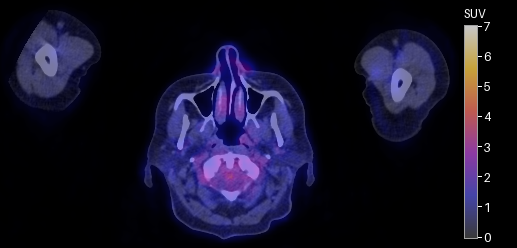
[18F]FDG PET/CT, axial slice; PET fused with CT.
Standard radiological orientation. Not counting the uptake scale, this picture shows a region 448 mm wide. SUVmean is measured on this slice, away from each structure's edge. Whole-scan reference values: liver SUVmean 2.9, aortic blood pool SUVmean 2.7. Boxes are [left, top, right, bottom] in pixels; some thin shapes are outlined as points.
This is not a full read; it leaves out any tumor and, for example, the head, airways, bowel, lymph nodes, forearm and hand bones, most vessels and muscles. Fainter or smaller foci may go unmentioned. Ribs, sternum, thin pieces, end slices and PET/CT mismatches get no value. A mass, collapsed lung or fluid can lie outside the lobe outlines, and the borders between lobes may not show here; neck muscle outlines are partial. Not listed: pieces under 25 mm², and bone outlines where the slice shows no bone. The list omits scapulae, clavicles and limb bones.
Level of the upper cervical spine.
| Structure | Location |
|---|---|
| cervical vertebrae (parts of two levels) | [223, 154, 255, 168] and [204, 155, 220, 176] and [227, 158, 232, 167] and [250, 171, 255, 177] and [223, 191, 237, 199] |